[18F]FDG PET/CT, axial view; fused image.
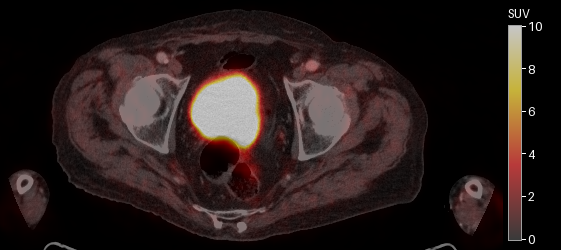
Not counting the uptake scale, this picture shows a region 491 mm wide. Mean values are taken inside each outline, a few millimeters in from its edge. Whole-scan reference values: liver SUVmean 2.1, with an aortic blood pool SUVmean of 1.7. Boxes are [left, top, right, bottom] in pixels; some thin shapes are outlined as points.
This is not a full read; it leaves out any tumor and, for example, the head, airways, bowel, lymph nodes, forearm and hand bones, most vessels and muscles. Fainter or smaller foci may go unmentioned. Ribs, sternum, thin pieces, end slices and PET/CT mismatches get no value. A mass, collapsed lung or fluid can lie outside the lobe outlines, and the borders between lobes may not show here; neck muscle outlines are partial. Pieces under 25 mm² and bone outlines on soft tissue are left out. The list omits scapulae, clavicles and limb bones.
Pelvic level.
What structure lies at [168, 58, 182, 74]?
Right iliac vein.
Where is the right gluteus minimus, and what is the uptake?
Outline 97,86 102,86 105,100 127,127 130,139 117,134 98,114 94,100; SUVmean 0.7.
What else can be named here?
Left iliac artery: [306, 60, 319, 69]
Right iliopsoas: [109, 53, 156, 72]; SUVmean 0.7
Left hip bone: [283, 78, 348, 160]; SUVmean 0.3
Right hip bone: [121, 73, 190, 152]; SUVmean 0.4
Left gluteus minimus: outline 372,100 381,101 382,111 370,131 353,148 339,156 329,157 329,153 360,122; SUVmean 0.8
Left iliopsoas: [315, 66, 370, 85]; SUVmean 0.7
Left iliac vein: [294, 64, 305, 79]
Right iliac artery: [157, 52, 167, 63]
Right gluteus maximus: outline 91,149 116,153 139,164 184,198 197,216 181,213 168,203 104,174 89,159 86,150; SUVmean 0.6
Sacrum: outline 195,204 221,212 260,207 264,207 264,211 248,214 244,218 245,228 240,231 237,217 221,219 220,226 215,226 211,215 195,208
Right gluteus medius: [66, 92, 110, 149]; SUVmean 0.7
Left gluteus maximus: outline 377,164 385,166 384,171 359,193 338,197 280,219 268,217 269,212 285,198 329,175; SUVmean 0.7
Left gluteus medius: [351, 107, 405, 166]; SUVmean 0.7
There is also increased uptake at [189, 72, 260, 152] (peak above SUV 10, the top of the scale).